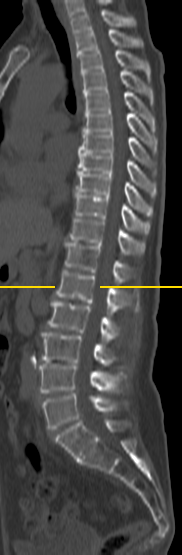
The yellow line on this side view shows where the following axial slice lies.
The line crosses the L1 vertebral body.
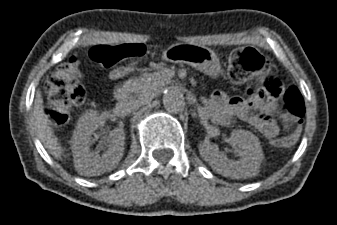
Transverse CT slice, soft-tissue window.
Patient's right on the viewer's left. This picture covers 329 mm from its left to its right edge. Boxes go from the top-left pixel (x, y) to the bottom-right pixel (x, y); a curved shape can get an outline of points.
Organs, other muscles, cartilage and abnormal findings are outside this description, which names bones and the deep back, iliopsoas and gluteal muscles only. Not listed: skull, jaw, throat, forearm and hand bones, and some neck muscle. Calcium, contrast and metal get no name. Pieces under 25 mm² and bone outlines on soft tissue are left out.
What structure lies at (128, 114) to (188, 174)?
L1 vertebra.
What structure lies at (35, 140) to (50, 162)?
Right 10th rib.
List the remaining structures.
Right 9th rib: (26, 83) to (34, 105)
Left 11th rib: (240, 183) to (260, 190)
Left 9th rib: (300, 80) to (310, 99)
Right 12th rib: (109, 171) to (123, 179)
Left 10th rib: (294, 138) to (307, 160)
Left 12th rib: (198, 167) to (211, 177)
Right 11th rib: (75, 178) to (94, 185)
Right deep back muscles: (100, 175) to (160, 202)
Left deep back muscles: (172, 172) to (233, 202)